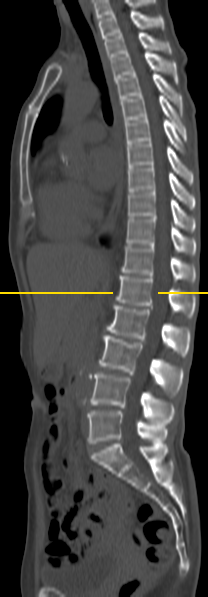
The yellow line on this side view shows where the following axial slice lies.
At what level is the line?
The line crosses the L1 vertebral body.
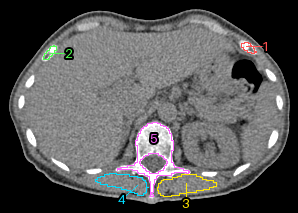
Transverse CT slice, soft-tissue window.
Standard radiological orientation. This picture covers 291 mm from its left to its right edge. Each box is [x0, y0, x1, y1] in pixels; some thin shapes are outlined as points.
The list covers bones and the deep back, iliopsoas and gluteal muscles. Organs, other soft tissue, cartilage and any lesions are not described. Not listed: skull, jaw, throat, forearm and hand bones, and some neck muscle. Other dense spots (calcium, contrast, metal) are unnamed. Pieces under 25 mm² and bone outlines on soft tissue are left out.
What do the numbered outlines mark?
1: left rib 7
2: right rib 7
3: left paraspinal muscles
4: right paraspinal muscles
5: L1
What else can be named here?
Left rib 8: [266, 70, 274, 79]
Left rib 9: [277, 96, 282, 109]
Left rib 10: [269, 131, 277, 147]
Left rib 11: [234, 163, 250, 175]
Left rib 12: [203, 172, 216, 175]
Right rib 8: [26, 76, 32, 85]
Right rib 9: [20, 96, 23, 107]
Right rib 10: [27, 130, 34, 144]
Right rib 11: [52, 159, 68, 170]
Right rib 12: [87, 169, 100, 173]